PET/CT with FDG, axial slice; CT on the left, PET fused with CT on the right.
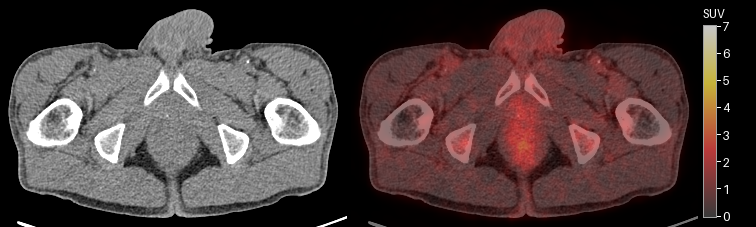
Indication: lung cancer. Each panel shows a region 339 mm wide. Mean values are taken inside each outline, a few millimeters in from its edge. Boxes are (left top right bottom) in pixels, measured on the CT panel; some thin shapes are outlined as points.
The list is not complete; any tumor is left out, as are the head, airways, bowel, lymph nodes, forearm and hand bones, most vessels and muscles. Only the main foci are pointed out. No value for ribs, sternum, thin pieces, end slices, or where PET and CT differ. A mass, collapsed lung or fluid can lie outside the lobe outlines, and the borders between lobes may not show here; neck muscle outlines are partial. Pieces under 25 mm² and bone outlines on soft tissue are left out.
The slice passes through the pelvis.
Outlined structures:
Left gluteus maximus: (185 152 317 205); mean SUV 0.7
Right gluteus maximus: (27 151 160 205); mean SUV 0.7
Left iliopsoas muscle: (258 75 280 96); mean SUV 1.2
Right iliopsoas muscle: (65 78 84 97); mean SUV 0.9
Left ischium: (217 125 248 164); mean SUV 1.5
Left pubis: (173 73 201 110); mean SUV 1.5
Right ischium: (94 124 124 162); mean SUV 1.6
Right pubis: (143 73 169 106); mean SUV 1.4
Left femur: (264 98 320 145); mean SUV 0.8
Right femur: (26 98 82 146); mean SUV 0.7